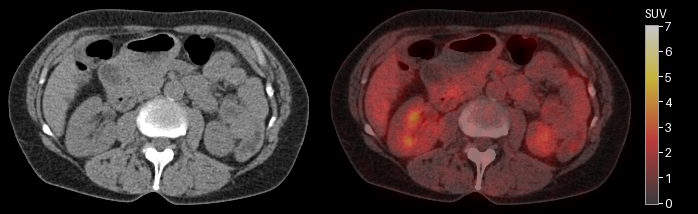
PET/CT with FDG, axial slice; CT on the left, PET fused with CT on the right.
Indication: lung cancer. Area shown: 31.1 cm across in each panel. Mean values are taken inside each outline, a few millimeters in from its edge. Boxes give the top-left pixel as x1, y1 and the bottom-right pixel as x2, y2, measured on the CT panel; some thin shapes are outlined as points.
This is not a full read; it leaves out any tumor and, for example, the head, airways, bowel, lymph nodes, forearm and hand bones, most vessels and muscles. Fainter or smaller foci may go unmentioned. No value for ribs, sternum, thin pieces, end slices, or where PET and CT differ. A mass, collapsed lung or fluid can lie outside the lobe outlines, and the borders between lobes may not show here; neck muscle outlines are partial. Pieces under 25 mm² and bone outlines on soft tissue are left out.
Abdominal level.
The gallbladder is at x1=76 y1=49 x2=85 y2=59. Left kidney x1=204 y1=121 x2=234 y2=154: SUVmean about 2.3. Right kidney x1=66 y1=97 x2=114 y2=156: SUVmean about 2.0. Liver, x1=42 y1=54 x2=77 y2=134, SUVmean about 1.8. Pancreas, x1=130 y1=60 x2=171 y2=89, SUVmean about 1.5. Stomach, x1=121 y1=32 x2=180 y2=65, SUVmean about 0.6. The aorta is at x1=164 y1=80 x2=183 y2=99, SUVmean about 1.2. Inferior vena cava: x1=139 y1=86 x2=158 y2=97. Left deep back muscles x1=164 y1=158 x2=225 y2=193: SUVmean about 0.8. Right deep back muscles, x1=89 y1=157 x2=151 y2=191, SUVmean about 0.7. Left psoas x1=187 y1=110 x2=202 y2=146: SUVmean about 1.0. The right psoas is at x1=116 y1=112 x2=135 y2=143, SUVmean about 1.1. The vertebra is at x1=136 y1=112 x2=185 y2=137 and x1=146 y1=149 x2=172 y2=188. The right rib is at x1=44 y1=124 x2=51 y2=134. Left rib: x1=267 y1=84 x2=271 y2=94.